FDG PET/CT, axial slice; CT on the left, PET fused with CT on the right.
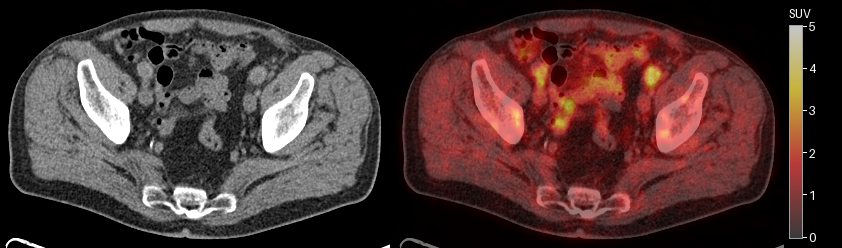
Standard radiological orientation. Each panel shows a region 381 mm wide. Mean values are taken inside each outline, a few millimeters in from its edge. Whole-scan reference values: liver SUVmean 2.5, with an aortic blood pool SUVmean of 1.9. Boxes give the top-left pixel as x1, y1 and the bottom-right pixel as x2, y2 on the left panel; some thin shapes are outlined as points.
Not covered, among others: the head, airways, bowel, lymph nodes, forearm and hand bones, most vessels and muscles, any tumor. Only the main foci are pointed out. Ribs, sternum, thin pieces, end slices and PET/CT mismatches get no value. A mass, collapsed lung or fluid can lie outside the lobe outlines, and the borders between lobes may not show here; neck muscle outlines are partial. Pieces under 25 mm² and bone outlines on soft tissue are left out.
Pelvis.
[{"structure": "left external iliac artery", "location": "x1=250 y1=67 x2=267 y2=83"}, {"structure": "right external iliac artery", "location": "x1=142 y1=78 x2=147 y2=87 and x1=137 y1=65 x2=141 y2=74"}, {"structure": "left external iliac vein", "location": "x1=243 y1=90 x2=256 y2=112"}, {"structure": "right iliac vein", "location": "x1=139 y1=87 x2=152 y2=104"}, {"structure": "left gluteus maximus", "location": "x1=236 y1=158 x2=355 y2=217", "uptake": "SUVmean 0.8"}, {"structure": "right gluteus maximus", "location": "outline 30,142 39,142 63,152 81,153 113,168 138,187 146,209 137,211 113,195 78,181 40,174 28,152", "uptake": "SUVmean 0.8"}, {"structure": "left gluteus medius", "location": "x1=287 y1=81 x2=366 y2=166", "uptake": "SUVmean 1.0"}, {"structure": "right gluteus medius", "location": "x1=26 y1=68 x2=78 y2=151 and x1=94 y1=148 x2=104 y2=155", "uptake": "SUVmean 1.1"}, {"structure": "left gluteus minimus", "location": "outline 324,76 333,81 332,114 309,141 291,147 313,117 317,88", "uptake": "SUVmean 1.1"}, {"structure": "right gluteus minimus", "location": "outline 60,62 72,68 79,104 95,122 102,137 83,131 60,100 56,75", "uptake": "SUVmean 1.1"}, {"structure": "left iliopsoas", "location": "outline 305,55 321,66 315,71 302,72 289,91 275,103 263,104 260,101 263,87 290,62", "uptake": "SUVmean 1.1"}, {"structure": "right iliopsoas", "location": "outline 77,45 90,45 129,76 135,88 132,97 119,100 100,80 93,62 74,54 73,48", "uptake": "SUVmean 1.2"}, {"structure": "left ilium", "location": "x1=262 y1=73 x2=313 y2=151", "uptake": "SUVmean 1.6"}, {"structure": "right ilium", "location": "x1=77 y1=59 x2=129 y2=143", "uptake": "SUVmean 1.7"}, {"structure": "sacrum", "location": "x1=143 y1=185 x2=235 y2=217", "uptake": "SUVmean 1.0"}]